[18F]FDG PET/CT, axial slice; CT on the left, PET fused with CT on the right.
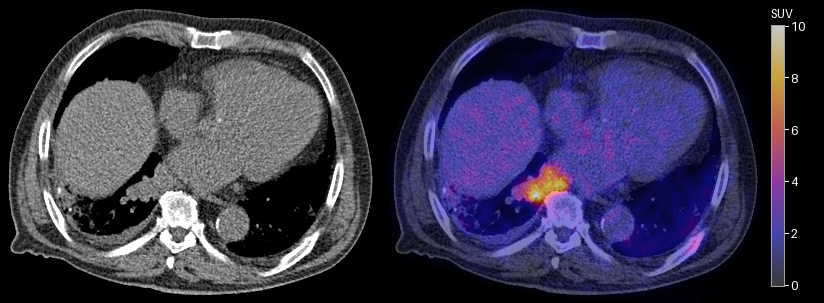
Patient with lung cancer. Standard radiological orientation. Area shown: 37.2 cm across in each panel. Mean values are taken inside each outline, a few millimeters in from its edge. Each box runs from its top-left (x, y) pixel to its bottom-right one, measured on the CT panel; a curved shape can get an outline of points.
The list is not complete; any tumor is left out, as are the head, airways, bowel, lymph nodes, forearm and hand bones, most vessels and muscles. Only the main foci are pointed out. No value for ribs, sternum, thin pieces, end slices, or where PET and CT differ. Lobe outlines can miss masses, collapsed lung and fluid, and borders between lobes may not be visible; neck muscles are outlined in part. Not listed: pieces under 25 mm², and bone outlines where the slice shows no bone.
Level of the lung bases and upper abdomen.
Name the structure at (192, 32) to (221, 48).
Sternum.
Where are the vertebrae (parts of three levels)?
At (160, 192) to (173, 204) and (162, 201) to (197, 229) and (162, 232) to (170, 237) and (186, 233) to (194, 238) and (160, 236) to (194, 252) and (168, 256) to (173, 266).
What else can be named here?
Left upper lobe: outline (329, 124) (333, 130) (333, 152) (330, 183) (322, 203) (295, 194) (277, 181) (294, 168) (307, 167) (319, 158); SUVmean 1.5
Right atrium: (158, 88) to (199, 140); SUVmean 2.2
Right middle lobe: outline (121, 39) (148, 39) (176, 48) (177, 54) (167, 66) (151, 74) (143, 72) (134, 81) (105, 77) (81, 87) (71, 96) (54, 123) (63, 96) (81, 64); SUVmean 0.5
Left ribs: outline (308, 56) (318, 64) (327, 78) (334, 104) (329, 103) (322, 82) (303, 60) and (326, 161) to (342, 208) and (195, 224) to (222, 259) and outline (315, 233) (316, 238) (310, 251) (290, 266) (273, 274) (260, 274) (270, 272) (286, 255) (301, 247) (306, 239)
Left atrium: (172, 138) to (244, 187); SUVmean 2.3
Aorta: (215, 205) to (248, 241); SUVmean 2.0
Myocardium: outline (292, 81) (305, 85) (318, 96) (321, 105) (318, 127) (301, 151) (281, 169) (267, 177) (249, 177) (246, 168) (271, 161) (302, 135) (311, 121) (311, 99) (304, 92) (280, 92) (241, 120) (228, 117) (226, 113) (244, 104) (263, 88); SUVmean 1.6
Right ventricle: (202, 61) to (291, 114); SUVmean 1.6
Right ribs: outline (97, 39) (101, 39) (102, 44) (80, 62) (73, 74) (65, 77) (74, 59) and (40, 122) to (48, 158) and outline (45, 193) (50, 196) (57, 211) (64, 219) (65, 231) (71, 240) (61, 234) (52, 220) (46, 204) and outline (158, 219) (161, 223) (160, 230) (142, 245) (122, 254) (112, 252) (149, 233) (155, 227)
Left ventricle: (218, 92) to (311, 167); SUVmean 2.0
Left deep back muscles: (177, 250) to (230, 278); SUVmean 0.9
Liver: (57, 81) to (156, 194); SUVmean 2.5
Right deep back muscles: (121, 244) to (167, 269); SUVmean 0.8
A focus of increased uptake lies in the lower chest or upper abdomen, right of the midline, next to the left atrium, at (131, 165) to (185, 206); peak above SUV 10, the top of the scale.